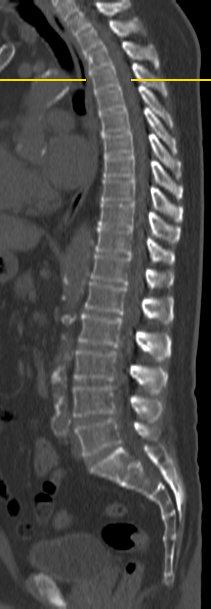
The yellow line on this side view shows where the following axial slice lies.
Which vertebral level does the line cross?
Level: T4.
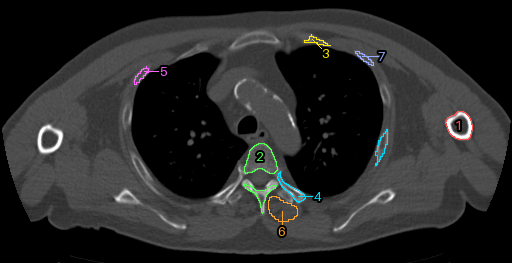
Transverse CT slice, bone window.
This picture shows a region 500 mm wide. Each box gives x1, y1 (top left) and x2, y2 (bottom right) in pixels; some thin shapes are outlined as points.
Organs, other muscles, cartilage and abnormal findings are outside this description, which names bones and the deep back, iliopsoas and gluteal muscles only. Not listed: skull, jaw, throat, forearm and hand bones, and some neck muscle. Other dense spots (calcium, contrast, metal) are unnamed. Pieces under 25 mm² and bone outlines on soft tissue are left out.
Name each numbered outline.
1: left humerus
2: T4
3: left rib 2
4: left rib 5
5: right rib 3
6: left paraspinal muscles
7: left rib 3
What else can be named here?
Part of T5: x1=278 y1=191 x2=291 y2=201 and x1=229 y1=192 x2=240 y2=202 and x1=267 y1=180 x2=277 y2=185 and x1=243 y1=179 x2=252 y2=184
Left rib 4: x1=380 y1=85 x2=390 y2=105
Right rib 2: x1=177 y1=45 x2=207 y2=59
Right rib 4: x1=123 y1=105 x2=131 y2=130
Right rib 5: outline 239,166 243,171 242,179 226,201 222,204 220,202 208,202 237,179 and outline 132,154 140,160 153,180 154,189 162,195 154,192 141,178 132,161
Sternum: x1=230 y1=30 x2=279 y2=49
Right humerus: x1=37 y1=124 x2=63 y2=154
Left scapula: outline 384,188 391,188 394,191 389,201 367,205 358,211 344,227 334,230
Right scapula: outline 124,187 144,205 159,211 172,222 184,224 184,228 172,226 143,205 129,206 126,203 126,206 117,202 115,195
Right paraspinal muscles: x1=221 y1=194 x2=256 y2=219